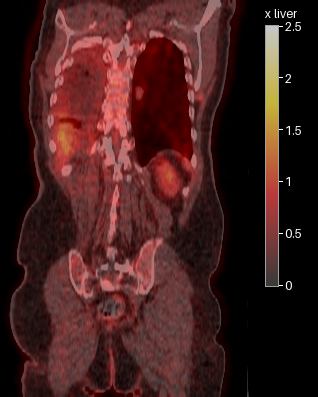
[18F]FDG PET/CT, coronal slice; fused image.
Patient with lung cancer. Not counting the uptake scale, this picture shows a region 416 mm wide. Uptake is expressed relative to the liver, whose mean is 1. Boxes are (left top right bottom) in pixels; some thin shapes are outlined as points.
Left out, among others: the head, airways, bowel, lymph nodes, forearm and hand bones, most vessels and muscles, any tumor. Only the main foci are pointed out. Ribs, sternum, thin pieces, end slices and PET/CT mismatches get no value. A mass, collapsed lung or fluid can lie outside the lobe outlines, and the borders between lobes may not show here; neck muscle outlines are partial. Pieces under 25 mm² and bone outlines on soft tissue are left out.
The plane lies in the back part of the trunk.
On this slice:
Left kidney: (157 163 179 196)
Liver: (56 134 71 155)
Left lower lobe: (132 38 192 165); mean uptake 0.4 times the liver's
Right lower lobe: (73 119 80 127)
Spleen: (183 159 189 168)
Aorta: (135 84 143 102)
Left deep back muscles: (116 178 154 252) and (130 19 148 43); mean uptake 0.3 times the liver's
Right deep back muscles: (69 163 112 262) and (105 19 124 43); mean uptake 0.4 times the liver's
Left gluteus maximus: (125 275 192 396); mean uptake 0.3 times the liver's
Right gluteus maximus: (45 256 96 390); mean uptake 0.3 times the liver's
Left gluteus medius: (156 247 181 280); mean uptake 0.3 times the liver's
Left ilium: (135 241 162 293); mean uptake 0.6 times the liver's
Right ilium: (69 250 85 293); mean uptake 0.6 times the liver's
Sacrum: (83 263 138 296); mean uptake 0.4 times the liver's
Left scapula: outline 209,0 218,0 219,5 206,24 203,25 199,34 200,83 198,90 195,90 194,84 199,68 197,34 195,30 181,30 180,27 174,24 174,19 178,25 186,25 187,28 193,28 203,18; mean uptake 0.4 times the liver's
Right scapula: outline 57,13 61,13 63,21 70,31 80,31 80,33 71,34 58,74 56,74 56,66 58,59 63,55 67,38 65,31 56,24 and (86 25 93 30)
Vertebrae (parts of 15 levels): (126 22 129 30) and (121 34 129 46) and (103 38 138 55) and (111 53 130 77) and (107 75 129 93) and (104 94 127 105) and (104 106 126 121) and (105 122 112 133) and (115 122 126 137) and (99 138 114 165) and (119 141 128 162) and (124 156 131 168) and (103 159 107 168) and (113 166 121 180) and (127 175 130 180) and (114 184 118 199) and (110 200 115 218) and (110 219 115 230) and (108 231 112 243) and (107 247 116 258); mean uptake 0.9 times the liver's
Right ribs: (72 38 101 52) and (103 53 110 62) and (63 59 72 68) and (107 69 110 77) and (55 78 62 87) and (51 94 55 105) and (48 116 52 127) and (97 122 104 130) and (49 141 54 152) and (92 141 99 152) and (62 166 69 174)
Left ribs: (150 31 161 37) and (174 41 186 52) and (140 44 144 49) and (132 56 135 65) and (184 59 190 68) and (185 75 191 83) and (188 91 193 102) and (189 106 193 118) and (127 122 130 130) and (191 128 195 140) and (130 141 133 149) and (192 153 195 165) and (137 166 141 171) and (183 188 188 196)